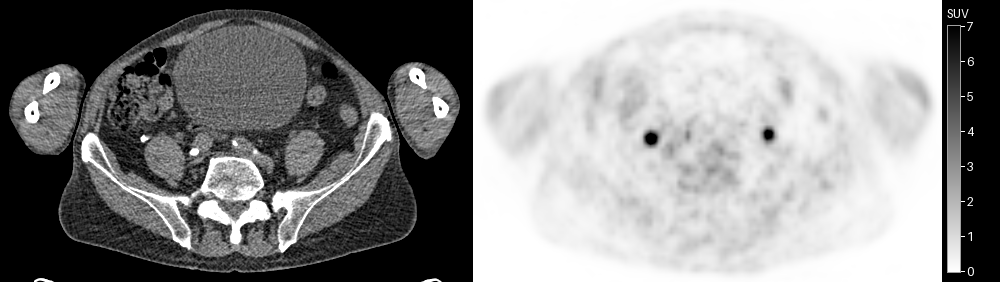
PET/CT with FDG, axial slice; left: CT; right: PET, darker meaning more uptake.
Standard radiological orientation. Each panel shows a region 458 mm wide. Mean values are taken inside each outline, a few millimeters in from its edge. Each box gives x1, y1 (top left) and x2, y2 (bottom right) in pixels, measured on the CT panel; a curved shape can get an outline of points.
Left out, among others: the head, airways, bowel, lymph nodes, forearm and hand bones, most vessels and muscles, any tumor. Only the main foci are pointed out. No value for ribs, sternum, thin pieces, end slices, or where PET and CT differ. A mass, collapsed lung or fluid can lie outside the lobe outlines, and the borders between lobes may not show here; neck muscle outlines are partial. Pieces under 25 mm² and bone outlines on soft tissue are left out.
Pelvis.
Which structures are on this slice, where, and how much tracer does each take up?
On this slice:
Bladder: x1=173 y1=25 x2=309 y2=132; SUV up to 2.6 here
Left iliac artery: x1=233 y1=137 x2=260 y2=154
Right iliac artery: x1=190 y1=134 x2=211 y2=154; mean SUV 2.2
Left iliac vein: x1=232 y1=146 x2=274 y2=167
Right iliac vein: x1=190 y1=155 x2=201 y2=164
Left paraspinal muscles: x1=244 y1=225 x2=274 y2=256; mean SUV 1.2
Right paraspinal muscles: x1=195 y1=220 x2=229 y2=254; mean SUV 1.1
Left gluteus medius: outline 384,145 389,145 391,153 368,199 335,224 315,233 305,233 304,225 312,212 357,177; mean SUV 0.9
Right gluteus medius: outline 90,168 97,169 121,191 154,211 166,226 166,233 156,233 110,207 91,182; mean SUV 0.8
Left psoas muscle: x1=284 y1=132 x2=321 y2=174; mean SUV 1.1 outside the focus
Left iliacus muscle: outline 362,125 363,139 354,164 326,184 305,187 339,152 352,147; mean SUV 1.0
Right psoas muscle: x1=147 y1=137 x2=184 y2=177; mean SUV 0.9
Right iliacus muscle: outline 115,163 122,171 140,175 152,183 157,190 148,190 125,181 116,170
Left iliac bone: outline 372,112 380,112 388,120 391,137 343,184 309,209 295,241 281,251 278,229 287,214 293,192 317,191 350,170 358,159; mean SUV 1.2
Right iliac bone: outline 87,132 97,135 107,161 125,182 142,191 175,197 178,213 191,231 191,247 184,247 173,239 172,231 161,215 147,202 122,188 92,162 82,159 82,140; mean SUV 1.1
Sacrum: x1=272 y1=191 x2=292 y2=211 and x1=252 y1=200 x2=267 y2=211 and x1=178 y1=195 x2=191 y2=205
Vertebra: x1=192 y1=157 x2=263 y2=199 and x1=204 y1=206 x2=229 y2=224 and outline 250,208 257,209 261,219 256,218 254,221 244,222 238,228 240,241 233,242 230,238 232,225 237,223 241,215; mean SUV 1.9
A focus of increased uptake lies over the left psoas muscle, at x1=290 y1=128 x2=300 y2=140; peak above the display maximum of SUV 7.
Further areas of uptake in the abdomen or pelvis: x1=171 y1=131 x2=184 y2=145; peak above the display maximum of SUV 7.